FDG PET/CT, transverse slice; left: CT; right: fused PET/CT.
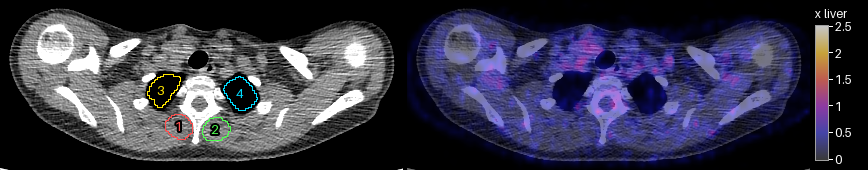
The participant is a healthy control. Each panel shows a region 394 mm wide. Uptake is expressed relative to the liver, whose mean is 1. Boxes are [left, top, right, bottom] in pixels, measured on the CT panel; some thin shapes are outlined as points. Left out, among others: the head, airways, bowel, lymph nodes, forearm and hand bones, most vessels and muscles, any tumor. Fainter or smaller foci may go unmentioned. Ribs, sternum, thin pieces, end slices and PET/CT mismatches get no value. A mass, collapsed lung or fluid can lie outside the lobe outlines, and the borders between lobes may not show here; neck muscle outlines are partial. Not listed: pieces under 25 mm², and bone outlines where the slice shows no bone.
Level of the thoracic inlet.
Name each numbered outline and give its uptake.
1: right deep back muscles, mean uptake 0.3 times the liver's
2: left deep back muscles, mean uptake 0.3 times the liver's
3: right upper lobe
4: left upper lobe
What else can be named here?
Left clavicle: [280, 46, 313, 79]; mean uptake 0.3 times the liver's
Right clavicle: [110, 39, 139, 58]
Left humerus: [342, 36, 368, 71]; mean uptake 0.1 times the liver's
Right humerus: [37, 22, 73, 64]; mean uptake 0.2 times the liver's
Left scapula: outline 353,89 362,93 359,101 314,123 330,104 and [311, 64, 343, 78] and [278, 112, 284, 124]; mean uptake 0.3 times the liver's
Right scapula: [66, 45, 100, 74] and outline 55,87 70,88 91,113 95,125 83,120 76,106 57,93 and [111, 102, 122, 129]; mean uptake 0.5 times the liver's
Vertebrae (parts of two levels): [186, 75, 215, 87] and outline 188,91 210,91 216,105 222,108 202,121 198,142 193,142 193,121 180,108
Right ribs: [143, 74, 155, 80] and [178, 87, 185, 94] and [134, 98, 147, 108]
Left ribs: [248, 77, 259, 85] and [215, 89, 222, 98] and [257, 103, 270, 113]